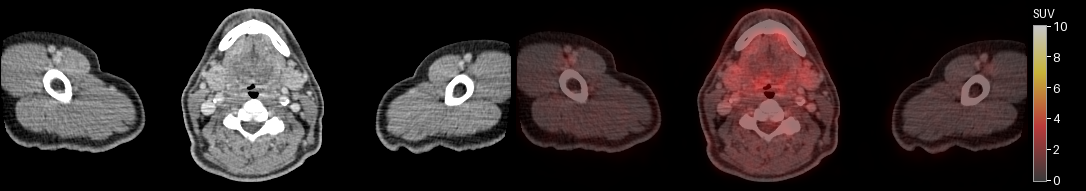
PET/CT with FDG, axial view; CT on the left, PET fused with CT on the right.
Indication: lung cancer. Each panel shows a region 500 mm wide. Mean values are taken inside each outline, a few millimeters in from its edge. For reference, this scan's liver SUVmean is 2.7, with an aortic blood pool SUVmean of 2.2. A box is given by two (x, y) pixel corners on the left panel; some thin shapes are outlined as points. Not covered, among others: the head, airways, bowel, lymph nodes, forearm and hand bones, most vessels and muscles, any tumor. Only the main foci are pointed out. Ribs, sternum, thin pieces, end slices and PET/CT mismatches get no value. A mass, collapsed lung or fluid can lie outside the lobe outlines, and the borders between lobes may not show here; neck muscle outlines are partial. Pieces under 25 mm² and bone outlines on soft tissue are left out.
Level of the middle cervical spine.
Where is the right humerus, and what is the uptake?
At (43, 68)-(71, 102); mean SUV 0.8.
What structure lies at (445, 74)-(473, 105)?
Left humerus, mean SUV 0.8.
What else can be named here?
Cervical vertebrae (parts of two levels): (244, 99)-(263, 110) and outline (240, 110) (248, 116) (248, 119) (239, 119) (239, 125) (246, 133) (257, 133) (272, 117) (282, 122) (283, 129) (274, 133) (264, 132) (249, 139) (239, 130) (224, 124) (228, 114) (237, 117) and (257, 110)-(267, 121)